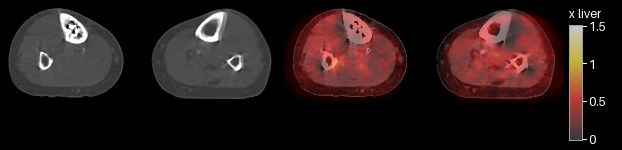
[18F]FDG PET/CT, axial view (bone window); left: CT; right: fused PET/CT.
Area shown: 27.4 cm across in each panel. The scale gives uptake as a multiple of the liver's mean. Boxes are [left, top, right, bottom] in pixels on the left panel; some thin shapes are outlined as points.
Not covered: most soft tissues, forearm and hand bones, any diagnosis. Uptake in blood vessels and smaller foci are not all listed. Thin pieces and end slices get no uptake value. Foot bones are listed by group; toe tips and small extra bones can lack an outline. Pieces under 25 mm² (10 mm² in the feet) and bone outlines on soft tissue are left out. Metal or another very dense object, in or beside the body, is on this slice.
The slice passes through the lower legs.
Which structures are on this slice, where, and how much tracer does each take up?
| Structure | Location | Uptake |
|---|---|---|
| left fibula | [228, 53, 244, 71] | - |
| right fibula | [37, 50, 52, 69] | - |
| left tibia | [196, 10, 227, 43] | mean uptake 0.3 times the liver's |
| right tibia | [59, 12, 87, 45] | mean uptake 0.3 times the liver's |